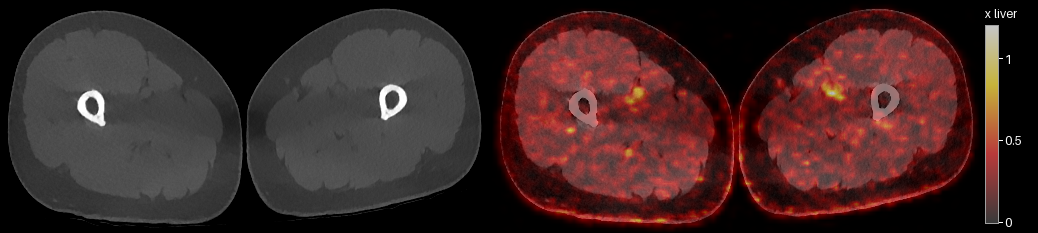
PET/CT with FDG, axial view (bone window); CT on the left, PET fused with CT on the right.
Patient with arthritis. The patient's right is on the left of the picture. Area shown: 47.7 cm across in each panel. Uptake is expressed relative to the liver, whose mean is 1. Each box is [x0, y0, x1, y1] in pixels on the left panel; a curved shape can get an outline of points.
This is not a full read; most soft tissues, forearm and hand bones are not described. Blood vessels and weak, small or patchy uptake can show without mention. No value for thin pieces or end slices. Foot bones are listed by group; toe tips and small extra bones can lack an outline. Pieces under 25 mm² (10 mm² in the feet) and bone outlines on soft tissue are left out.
Thighs.
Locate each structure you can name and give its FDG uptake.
Structures:
- Left femur: [379, 81, 407, 120]; mean uptake 0.1 times the liver's
- Right femur: [76, 87, 104, 126]; mean uptake 0.2 times the liver's